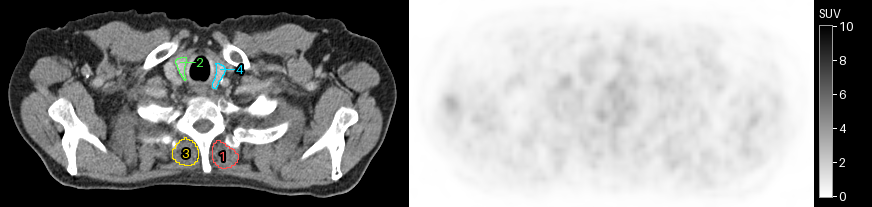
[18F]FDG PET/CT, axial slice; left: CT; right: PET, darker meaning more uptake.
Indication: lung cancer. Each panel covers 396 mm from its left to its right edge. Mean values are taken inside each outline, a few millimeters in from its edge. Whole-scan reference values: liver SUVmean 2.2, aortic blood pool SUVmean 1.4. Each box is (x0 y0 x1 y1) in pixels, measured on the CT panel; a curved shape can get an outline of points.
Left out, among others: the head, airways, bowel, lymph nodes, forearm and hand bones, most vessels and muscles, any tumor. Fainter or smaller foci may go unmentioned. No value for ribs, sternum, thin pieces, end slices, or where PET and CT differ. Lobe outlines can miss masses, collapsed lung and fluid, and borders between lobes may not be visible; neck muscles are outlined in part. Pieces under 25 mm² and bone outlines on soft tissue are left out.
Level of the thoracic inlet.
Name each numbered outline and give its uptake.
1: left paraspinal muscles, mean SUV 1.1
2: right lobe of the thyroid
3: right paraspinal muscles, mean SUV 1.4
4: left lobe of the thyroid
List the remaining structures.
Left clavicle: (223 45 250 69); mean SUV 0.9
Right clavicle: (143 42 176 69); mean SUV 0.7
Left scapula: outline 341,107 353,109 358,117 343,134 341,175 334,179 327,150 306,154; mean SUV 1.5
Right scapula: outline 60,98 71,104 76,116 101,145 85,140 79,142 75,151 74,174 68,171 68,160 62,147 65,130 49,114 51,105; mean SUV 1.3
Vertebrae (parts of two levels): outline 209,102 218,109 225,127 209,142 209,170 206,172 198,143 173,125 184,116 189,106 and (226 136 238 147); mean SUV 2.0
Right ribs: (139 106 179 121) and (163 136 169 141)
Left ribs: (249 97 275 115) and (223 105 237 112) and (234 123 286 142)